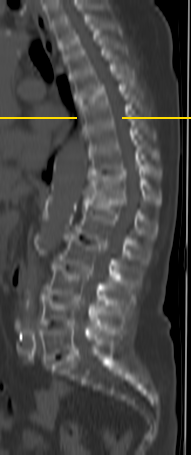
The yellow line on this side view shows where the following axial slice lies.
The line crosses the T8 vertebral body.
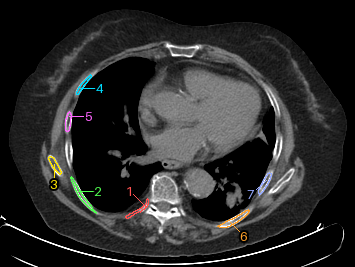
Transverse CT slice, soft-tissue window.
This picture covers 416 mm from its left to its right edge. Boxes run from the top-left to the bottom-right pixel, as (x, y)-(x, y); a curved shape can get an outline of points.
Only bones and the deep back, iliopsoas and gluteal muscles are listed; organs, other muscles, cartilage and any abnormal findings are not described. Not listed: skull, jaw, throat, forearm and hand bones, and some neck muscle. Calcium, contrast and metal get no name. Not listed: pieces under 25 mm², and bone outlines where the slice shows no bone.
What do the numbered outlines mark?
1: right rib
2: right rib
3: right scapula
4: right rib
5: right rib
6: left rib
7: left rib
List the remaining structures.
T8 vertebra: (151, 175)-(177, 204) and (146, 209)-(179, 222)
Sternum: (167, 44)-(196, 56)
Left scapula: (270, 169)-(293, 192)
Left deep back muscles: (166, 219)-(195, 235)
Right deep back muscles: (129, 216)-(157, 232)
Right rib: (65, 138)-(72, 167)
Left ribs: (266, 90)-(279, 115) and (273, 137)-(281, 160)